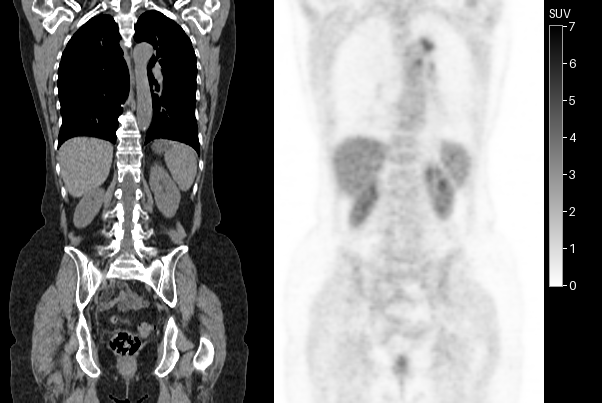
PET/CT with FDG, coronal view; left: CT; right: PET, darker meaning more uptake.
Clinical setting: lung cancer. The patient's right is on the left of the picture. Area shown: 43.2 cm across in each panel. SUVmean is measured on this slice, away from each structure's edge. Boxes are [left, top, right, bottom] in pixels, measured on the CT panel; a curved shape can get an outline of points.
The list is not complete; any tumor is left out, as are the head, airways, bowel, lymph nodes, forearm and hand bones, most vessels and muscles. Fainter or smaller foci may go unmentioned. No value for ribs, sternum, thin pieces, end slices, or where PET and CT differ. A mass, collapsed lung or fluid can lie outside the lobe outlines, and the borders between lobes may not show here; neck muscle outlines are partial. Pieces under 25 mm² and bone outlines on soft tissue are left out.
The plane lies in the back part of the trunk.
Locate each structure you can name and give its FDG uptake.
Left kidney, [149, 165, 179, 216], SUVmean about 3.0. Right kidney, [73, 187, 103, 226], SUVmean about 3.2. Liver [59, 137, 111, 196]: SUVmean about 2.7. Left lower lobe, [144, 73, 198, 155] and [147, 71, 155, 87] and [155, 86, 158, 91] and [147, 64, 151, 68], SUVmean about 0.5. The right lower lobe is at [58, 62, 129, 147], SUVmean about 0.5. Left upper lobe [134, 11, 196, 91]: SUVmean about 0.5 outside the focus. Right upper lobe, [57, 15, 124, 87], SUVmean about 0.4. The spleen is at [164, 142, 196, 190], SUVmean about 2.4. The stomach is at [152, 141, 166, 153], SUVmean about 0.8. Aorta, [133, 43, 152, 130], SUVmean about 2.0. The pulmonary artery is at [153, 67, 162, 83]. The left gluteus maximus is at [200, 287, 223, 346], SUVmean about 0.9. The right gluteus maximus is at [34, 285, 59, 387], SUVmean about 0.8. The left gluteus medius is at [175, 255, 196, 318], SUVmean about 0.9. Right gluteus medius [56, 253, 75, 312]: SUVmean about 0.9. Right psoas: [110, 178, 114, 188]. Left ilium, [158, 246, 187, 306], SUVmean about 1.6. Left hip bone [155, 317, 178, 376]: SUVmean about 1.3. Right ilium, [65, 246, 92, 310], SUVmean about 1.4. The right hip bone is at [76, 315, 99, 376], SUVmean about 1.1. Sacrum, [87, 259, 162, 293], SUVmean about 1.4. The left clavicle is at [175, 0, 189, 8]. Right clavicle: [63, 0, 79, 10]. Left femur [193, 337, 213, 370]: SUVmean about 0.5. Left humerus [202, 0, 218, 16]: SUVmean about 0.8. The right humerus is at [32, 0, 53, 18], SUVmean about 0.7. The left scapula is at [181, 4, 211, 35], SUVmean about 1.0. The right scapula is at [42, 6, 72, 33], SUVmean about 1.1. Vertebrae (parts of 12 levels), [112, 0, 119, 3] and [131, 0, 137, 1] and [102, 0, 118, 10] and outline 138,0 146,0 146,3 138,6 133,11 133,18 130,16 120,16 117,18 119,13 121,15 129,15 131,10 131,2 137,2 and [117, 19, 133, 31] and [120, 32, 133, 44] and [122, 118, 138, 132] and [118, 135, 139, 149] and [117, 152, 141, 168] and [118, 169, 125, 181] and [130, 169, 139, 181] and [114, 189, 120, 198] and [136, 189, 141, 198] and [103, 202, 123, 224] and [132, 204, 147, 224] and [102, 223, 123, 241] and [131, 223, 152, 241] and [98, 240, 118, 258] and [134, 240, 155, 258] and [114, 253, 138, 261], SUVmean about 1.7. The right ribs are at outline 98,4 104,7 103,10 95,12 90,18 88,18 80,25 77,25 82,17 89,11 92,11 and [64, 36, 70, 44] and [57, 52, 61, 59] and [54, 64, 58, 68] and [53, 75, 56, 80] and [54, 86, 57, 95] and [56, 101, 59, 108] and [59, 118, 61, 126] and [54, 141, 57, 149] and [56, 165, 59, 173] and [62, 187, 64, 196]. The left ribs are at outline 147,2 151,2 159,9 166,9 174,15 174,18 166,16 160,10 145,6 and [181, 24, 188, 33] and [189, 36, 194, 44] and [194, 49, 198, 57] and [196, 62, 199, 68] and [196, 75, 199, 83] and [196, 90, 198, 100] and [195, 109, 197, 119] and [198, 133, 201, 143] and [199, 161, 202, 170] and [194, 184, 196, 192].
On PET there is increased uptake at [166, 182, 169, 186], in or next to the left kidney (peak SUV 4.4 in this picture). On PET there is increased uptake at [98, 189, 99, 194], in or next to the right kidney (peak SUV 4.1 in this picture).
Focal uptake at the edge of the left upper lobe, at [149, 41, 155, 48]: peak SUV 4.1 in this picture.